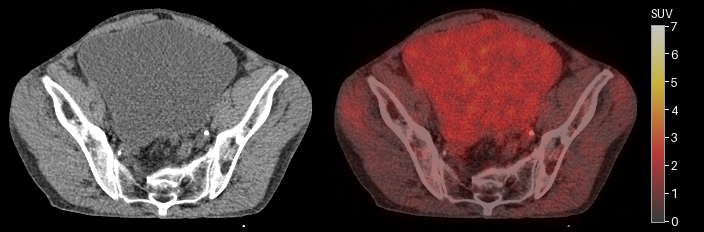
PET/CT with FDG, transverse slice; CT on the left, PET fused with CT on the right.
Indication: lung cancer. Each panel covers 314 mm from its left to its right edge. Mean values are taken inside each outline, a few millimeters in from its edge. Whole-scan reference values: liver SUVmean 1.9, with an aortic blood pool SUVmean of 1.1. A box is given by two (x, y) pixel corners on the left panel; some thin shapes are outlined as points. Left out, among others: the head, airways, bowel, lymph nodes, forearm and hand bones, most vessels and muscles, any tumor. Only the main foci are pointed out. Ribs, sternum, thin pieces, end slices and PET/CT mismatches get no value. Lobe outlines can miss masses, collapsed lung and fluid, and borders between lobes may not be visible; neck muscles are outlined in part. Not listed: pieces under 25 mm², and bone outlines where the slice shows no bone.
Pelvis.
Outlined structures:
- Right iliac artery: (89, 81)-(96, 90)
- Left iliac vein: (210, 114)-(219, 128)
- Left deep back muscles: (175, 208)-(191, 213)
- Right deep back muscles: (134, 203)-(156, 213)
- Left gluteus maximus: outline (272, 158) (273, 168) (262, 193) (253, 202) (229, 211) (212, 208) (230, 188); SUVmean 1.0
- Right gluteus maximus: outline (41, 157) (67, 177) (105, 192) (122, 203) (125, 211) (112, 213) (64, 196) (41, 168); SUVmean 0.7
- Left gluteus medius: outline (298, 91) (306, 98) (305, 119) (300, 127) (270, 156) (245, 174) (237, 174) (246, 152) (286, 116); SUVmean 0.9
- Right gluteus medius: outline (23, 92) (31, 101) (37, 122) (85, 160) (89, 168) (86, 176) (75, 176) (63, 170) (56, 162) (40, 156) (30, 147) (13, 114) (15, 95); SUVmean 1.0
- Left gluteus minimus: outline (283, 81) (291, 81) (294, 90) (282, 116) (270, 130) (250, 139) (271, 111) (275, 89); SUVmean 0.7
- Right gluteus minimus: outline (33, 83) (45, 91) (52, 113) (74, 138) (74, 144) (53, 133) (41, 120) (30, 91); SUVmean 0.8
- Left iliopsoas: (217, 68)-(271, 127); SUVmean 0.9
- Right iliopsoas: (49, 68)-(103, 122); SUVmean 1.0
- Left ilium: outline (280, 69) (285, 71) (286, 77) (271, 95) (268, 114) (240, 149) (225, 187) (210, 197) (210, 169) (214, 164) (212, 149) (218, 134) (237, 124) (258, 91); SUVmean 0.9
- Right ilium: outline (44, 77) (65, 89) (82, 113) (105, 135) (113, 154) (116, 190) (107, 193) (98, 184) (80, 143) (58, 119); SUVmean 0.9
- Sacrum: (114, 149)-(213, 214); SUVmean 0.6